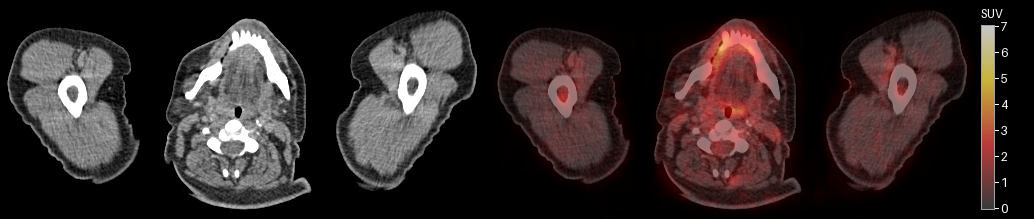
FDG PET/CT, transverse slice; CT on the left, PET fused with CT on the right.
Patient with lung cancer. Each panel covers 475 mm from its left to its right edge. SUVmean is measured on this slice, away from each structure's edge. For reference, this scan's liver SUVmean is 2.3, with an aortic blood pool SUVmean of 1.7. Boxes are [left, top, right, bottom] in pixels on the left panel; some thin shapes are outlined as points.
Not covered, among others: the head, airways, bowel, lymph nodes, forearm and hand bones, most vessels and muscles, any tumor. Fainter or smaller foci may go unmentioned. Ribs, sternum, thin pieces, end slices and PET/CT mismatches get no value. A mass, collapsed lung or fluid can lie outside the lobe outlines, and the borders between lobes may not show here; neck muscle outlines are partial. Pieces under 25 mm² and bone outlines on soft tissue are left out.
Level of the upper cervical spine.
[{"structure": "left humerus", "location": "[398, 63, 426, 114]", "uptake": "SUVmean about 0.9"}, {"structure": "right humerus", "location": "[58, 75, 86, 117]", "uptake": "SUVmean about 1.2"}, {"structure": "cervical vertebrae (parts of two levels)", "location": "[226, 121, 240, 132] and [202, 128, 208, 134] and [236, 128, 257, 153] and [219, 130, 228, 140] and [207, 139, 217, 146] and [210, 144, 220, 152]"}]
A focus of increased uptake lies at the level of the upper neck, over 4 cm in front of the spine, near the midline, at [225, 37, 238, 67]; peak SUV 4.0 in this picture. Focal uptake at the level of the upper neck, over 4 cm in front of the spine, at [250, 47, 262, 52]: peak SUV 3.3 in this picture.